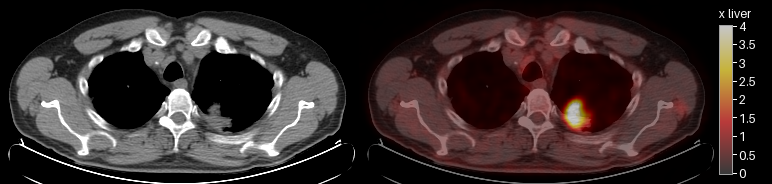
18F-FDG PET/CT, axial view; CT on the left, PET fused with CT on the right.
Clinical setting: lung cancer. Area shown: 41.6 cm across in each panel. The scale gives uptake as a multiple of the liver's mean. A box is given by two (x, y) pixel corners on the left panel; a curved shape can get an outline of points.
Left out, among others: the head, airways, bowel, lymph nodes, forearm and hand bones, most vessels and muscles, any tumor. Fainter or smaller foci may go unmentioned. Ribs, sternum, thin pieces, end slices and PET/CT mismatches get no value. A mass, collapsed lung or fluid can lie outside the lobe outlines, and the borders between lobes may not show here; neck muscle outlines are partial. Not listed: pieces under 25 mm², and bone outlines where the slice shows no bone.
Chest.
Outlined structures:
- Left upper lobe: (193, 52)-(272, 132); mean uptake 0.3 times the liver's
- Right upper lobe: (89, 52)-(169, 128); mean uptake 0.3 times the liver's
- Left deep back muscles: (180, 131)-(206, 151); mean uptake 0.4 times the liver's
- Right deep back muscles: (145, 129)-(172, 151); mean uptake 0.4 times the liver's
- Left clavicle: (192, 30)-(210, 45); mean uptake 0.5 times the liver's
- Right clavicle: (146, 29)-(165, 45); mean uptake 0.6 times the liver's
- Left scapula: outline (300, 101) (312, 102) (313, 105) (303, 108) (297, 121) (280, 134) (274, 145) (277, 152) (275, 155) (270, 155) (266, 150) (252, 145) (242, 149) (243, 144) (250, 139) (254, 142) (270, 142) (295, 120)
- Right scapula: outline (53, 100) (57, 100) (64, 121) (74, 132) (85, 135) (102, 130) (108, 133) (114, 142) (106, 135) (94, 136) (86, 142) (87, 153) (80, 154) (80, 140) (61, 122) (57, 109) (42, 105) (43, 101)
- Vertebrae (parts of two levels): (170, 89)-(188, 97) and outline (176, 96) (189, 99) (189, 120) (193, 127) (179, 135) (175, 150) (173, 133) (159, 121) (169, 112) (169, 100)
- Right ribs: (121, 39)-(142, 52) and (89, 56)-(101, 67) and (80, 79)-(87, 94) and (161, 104)-(166, 113) and (89, 111)-(106, 128)
- Left ribs: (216, 39)-(234, 53) and (251, 54)-(264, 65) and (274, 72)-(281, 86) and (268, 95)-(279, 114) and (193, 106)-(197, 117) and (211, 136)-(246, 142)
Focal uptake in the left lung field, in or next to the left upper lobe, at (204, 98)-(232, 129): peak over 4 x liver, where the scale ends.